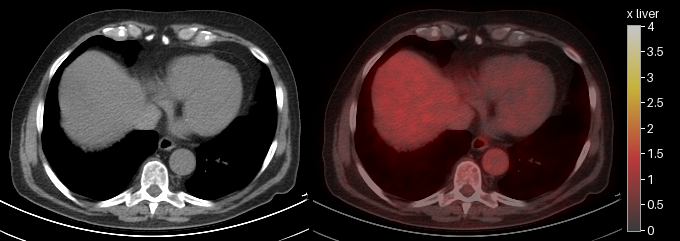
18F-FDG PET/CT, axial slice; left: CT; right: fused PET/CT.
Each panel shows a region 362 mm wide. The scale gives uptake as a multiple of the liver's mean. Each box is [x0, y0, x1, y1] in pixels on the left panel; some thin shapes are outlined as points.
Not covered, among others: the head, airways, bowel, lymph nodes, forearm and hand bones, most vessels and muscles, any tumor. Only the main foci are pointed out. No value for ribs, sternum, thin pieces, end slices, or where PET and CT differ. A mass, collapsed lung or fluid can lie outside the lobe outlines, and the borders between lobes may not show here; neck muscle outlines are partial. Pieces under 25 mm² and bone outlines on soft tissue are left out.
Lower chest and upper abdomen.
On this slice:
- Liver: [58, 50, 144, 144]; here 1.1 times the whole liver's mean
- Lower lobe of the left lung: [185, 114, 275, 199]; about 0.3 x liver
- Lower lobe of the right lung: outline 58,67 61,70 56,82 57,125 75,148 101,150 137,131 153,131 156,134 155,149 139,162 124,188 110,198 85,197 71,190 57,175 44,153 44,105 49,85; about 0.3 x liver
- Middle lobe of the right lung: outline 93,36 102,36 113,41 129,41 130,44 128,47 117,48 94,40 63,67 60,66 75,49
- Upper lobe of the left lung: [250, 68, 275, 121]
- Heart muscle: outline 227,65 234,68 241,77 241,104 234,118 224,128 212,134 200,134 195,129 215,123 230,106 236,89 234,77 230,74 220,76 183,112 181,100 204,77; about 0.5 x liver
- Left atrium: [172, 117, 194, 134]
- Right atrium: [146, 79, 172, 109]
- Left ventricle: [184, 75, 235, 128]; about 0.6 x liver
- Right ventricle: [162, 55, 226, 98]; about 0.6 x liver
- Aorta: [169, 148, 196, 175]; about 0.8 x liver
- IVC: [131, 104, 160, 129]; about 0.8 x liver
- Left paraspinal muscles: [157, 204, 198, 219]; about 0.4 x liver
- Right paraspinal muscles: [115, 203, 147, 217]; about 0.4 x liver
- Vertebrae (parts of two levels): [126, 161, 183, 207] and [149, 203, 157, 212]; about 0.7 x liver
- Right ribs: [50, 52, 68, 77] and [37, 104, 42, 133] and outline 45,166 47,166 77,203 66,196 55,185 47,173 and [100, 193, 129, 206]
- Left ribs: [252, 49, 268, 63] and [276, 87, 282, 110] and [260, 141, 276, 173] and [178, 193, 210, 205]